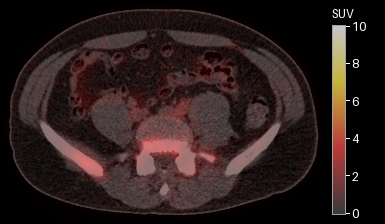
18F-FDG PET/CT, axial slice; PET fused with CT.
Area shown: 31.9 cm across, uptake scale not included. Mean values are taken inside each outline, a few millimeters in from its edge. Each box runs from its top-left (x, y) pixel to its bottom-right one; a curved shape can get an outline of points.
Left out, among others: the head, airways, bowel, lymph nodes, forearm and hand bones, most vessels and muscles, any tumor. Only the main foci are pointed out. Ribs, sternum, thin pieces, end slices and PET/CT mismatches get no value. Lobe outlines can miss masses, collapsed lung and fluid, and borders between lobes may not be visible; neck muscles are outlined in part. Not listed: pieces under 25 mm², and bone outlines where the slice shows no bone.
Lower abdomen, at the iliac crests.
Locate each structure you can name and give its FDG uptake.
[{"structure": "left common iliac artery", "location": "(177, 100) to (188, 113)"}, {"structure": "right common iliac artery", "location": "(127, 99) to (136, 107)"}, {"structure": "left common iliac vein", "location": "(160, 106) to (182, 116)"}, {"structure": "right common iliac vein", "location": "(132, 108) to (143, 121)"}, {"structure": "left paraspinal muscles", "location": "(172, 168) to (230, 205)", "uptake": "mean SUV 0.6"}, {"structure": "right paraspinal muscles", "location": "(103, 168) to (159, 205)", "uptake": "mean SUV 0.5"}, {"structure": "right gluteus medius", "location": "(57, 153) to (82, 172)"}, {"structure": "left psoas muscle", "location": "(187, 92) to (230, 145)", "uptake": "mean SUV 0.5"}, {"structure": "right psoas muscle", "location": "(92, 97) to (133, 142)", "uptake": "mean SUV 0.5"}, {"structure": "right iliacus muscle", "location": "(69, 137) to (96, 156)"}, {"structure": "left iliac bone", "location": "outline (276, 122) (280, 122) (280, 127) (269, 144) (240, 172) (227, 175) (225, 171) (231, 160) (255, 144)", "uptake": "mean SUV 1.0"}, {"structure": "right iliac bone", "location": "outline (41, 119) (67, 144) (94, 160) (101, 168) (101, 175) (87, 172) (53, 146) (39, 126)", "uptake": "mean SUV 1.9"}, {"structure": "vertebrae (parts of two levels)", "location": "(136, 141) to (195, 173) and (118, 154) to (126, 161) and (201, 154) to (214, 161) and (144, 164) to (154, 173) and (178, 164) to (189, 172) and (161, 187) to (166, 193)"}]